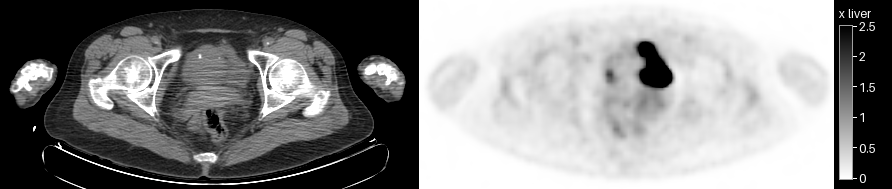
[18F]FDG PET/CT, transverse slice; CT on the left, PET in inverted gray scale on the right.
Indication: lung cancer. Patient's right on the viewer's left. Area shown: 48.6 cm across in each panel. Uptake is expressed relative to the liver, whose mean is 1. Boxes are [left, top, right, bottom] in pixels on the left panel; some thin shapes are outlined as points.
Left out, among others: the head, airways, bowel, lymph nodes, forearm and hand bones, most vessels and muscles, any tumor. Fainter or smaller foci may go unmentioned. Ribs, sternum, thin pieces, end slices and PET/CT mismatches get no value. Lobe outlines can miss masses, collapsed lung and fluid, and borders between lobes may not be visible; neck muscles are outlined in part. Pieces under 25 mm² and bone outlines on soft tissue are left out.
The slice passes through the pelvis.
The urinary bladder is at [190, 46, 248, 84], peak above 2.5 times the liver's mean, the top of the scale. Left femoral artery at [266, 37, 273, 44]. Right femoral artery at [151, 37, 158, 43]. Left femoral vein at [263, 41, 267, 48]. Right femoral vein at [157, 42, 161, 48]. Left gluteus maximus, outline 335,107 344,111 345,120 325,134 285,142 236,163 229,163 225,159 234,145 269,124 319,118, mean uptake 0.3 times the liver's. Right gluteus maximus, outline 82,103 100,112 151,126 181,144 187,159 180,161 86,126 76,114, mean uptake 0.3 times the liver's. Left iliopsoas [269, 37, 302, 55]: mean uptake 0.3 times the liver's. Right iliopsoas, [125, 35, 152, 51], mean uptake 0.4 times the liver's. Left hip bone around the acetabulum, outline 250,51 264,52 278,58 274,66 268,68 267,77 283,93 293,97 285,105 264,116 261,113 265,102 262,78 257,66 249,58, mean uptake 0.4 times the liver's. The right hip bone around the acetabulum is at outline 172,50 178,50 180,55 161,74 154,96 156,110 153,116 131,100 128,94 155,78 148,58, mean uptake 0.5 times the liver's. The coccyx or lowest sacrum is at [195, 153, 215, 161]. Left femur [269, 59, 328, 115]: mean uptake 0.2 times the liver's. The right femur is at [89, 55, 151, 108], mean uptake 0.3 times the liver's.
Increased uptake in or close to the urinary bladder lies at [218, 41, 252, 87]; peak above 2.5 times the liver's mean, the top of the scale.